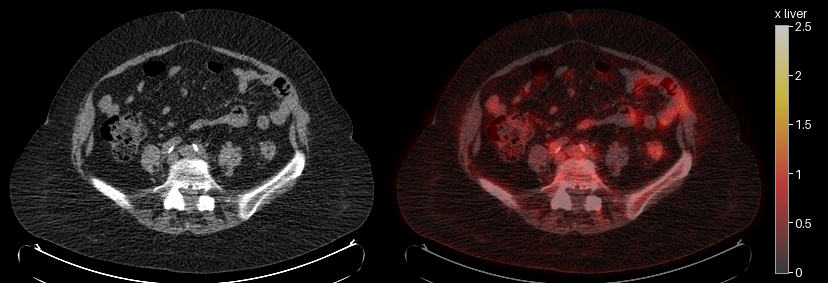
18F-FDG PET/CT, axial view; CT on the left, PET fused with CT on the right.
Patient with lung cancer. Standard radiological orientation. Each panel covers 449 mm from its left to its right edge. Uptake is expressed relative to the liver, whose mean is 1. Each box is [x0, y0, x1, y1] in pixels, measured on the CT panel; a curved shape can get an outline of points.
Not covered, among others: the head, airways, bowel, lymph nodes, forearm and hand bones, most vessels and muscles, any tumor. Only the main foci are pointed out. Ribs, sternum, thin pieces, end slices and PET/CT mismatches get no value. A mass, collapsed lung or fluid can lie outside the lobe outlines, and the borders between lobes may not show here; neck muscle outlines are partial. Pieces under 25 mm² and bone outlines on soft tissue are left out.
Level of the iliac crests.
On this slice:
Left common iliac artery: [192, 140, 207, 157]
Right common iliac artery: [162, 137, 180, 153]
Left common iliac vein: [179, 145, 197, 158]
Right common iliac vein: [166, 153, 176, 162]
Left deep back muscles: [193, 212, 234, 233]; mean uptake 0.4 times the liver's
Right deep back muscles: [133, 204, 183, 233]; mean uptake 0.3 times the liver's
Left gluteus medius: [280, 182, 291, 192]
Left psoas: [217, 147, 240, 171]; mean uptake 0.3 times the liver's
Right psoas: [142, 146, 161, 171]; mean uptake 0.4 times the liver's
Left ilium: outline 297,152 304,156 300,173 263,198 247,218 241,217 242,196 276,177; mean uptake 0.5 times the liver's
Right ilium: outline 92,179 99,180 124,195 129,207 121,206 99,190 93,184
Vertebra: [153, 161, 219, 209] and [198, 200, 210, 210]; mean uptake 0.7 times the liver's